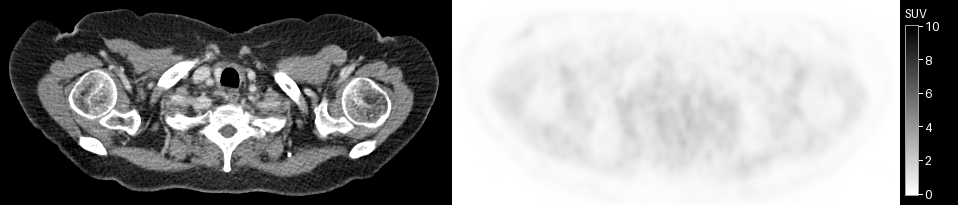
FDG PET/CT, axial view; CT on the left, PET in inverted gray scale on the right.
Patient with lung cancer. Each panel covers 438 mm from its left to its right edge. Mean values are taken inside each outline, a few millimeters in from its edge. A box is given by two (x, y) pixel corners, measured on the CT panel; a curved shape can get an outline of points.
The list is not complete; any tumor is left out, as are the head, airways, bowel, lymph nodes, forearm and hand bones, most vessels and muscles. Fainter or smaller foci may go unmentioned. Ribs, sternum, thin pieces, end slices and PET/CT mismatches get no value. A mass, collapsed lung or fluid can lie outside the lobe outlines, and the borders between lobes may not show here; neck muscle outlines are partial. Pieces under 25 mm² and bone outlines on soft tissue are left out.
The slice passes through the thoracic inlet.
| Structure | Location | Uptake |
|---|---|---|
| left lobe of the thyroid | (228, 63)-(243, 79) | - |
| right lobe of the thyroid | (213, 63)-(227, 80) | - |
| left paraspinal muscles | (233, 140)-(262, 164) | mean SUV 1.2 |
| right paraspinal muscles | (192, 140)-(222, 164) | mean SUV 1.1 |
| left clavicle | (274, 72)-(299, 103) | - |
| right clavicle | (158, 61)-(196, 89) | mean SUV 0.6 |
| left humerus | (342, 77)-(390, 127) | mean SUV 0.6 |
| right humerus | (69, 70)-(116, 119) | mean SUV 0.6 |
| left scapula | (315, 103)-(355, 136) and (350, 141)-(375, 157) | mean SUV 1.0 |
| right scapula | (97, 109)-(140, 133) and (80, 137)-(105, 154) | mean SUV 1.0 |
| vertebrae (parts of two levels) | (218, 105)-(242, 112) and outline (216, 111) (229, 116) (242, 113) (247, 125) (265, 133) (260, 138) (246, 136) (232, 148) (229, 170) (224, 170) (223, 148) (203, 133) (198, 133) (212, 122) | mean SUV 1.9 |
| right rib | (167, 116)-(193, 128) | - |
| left rib | (249, 116)-(285, 132) | - |